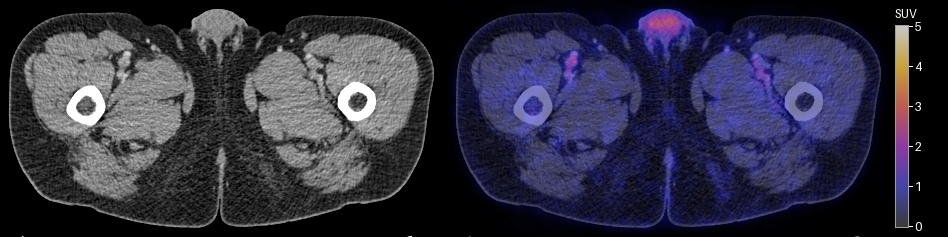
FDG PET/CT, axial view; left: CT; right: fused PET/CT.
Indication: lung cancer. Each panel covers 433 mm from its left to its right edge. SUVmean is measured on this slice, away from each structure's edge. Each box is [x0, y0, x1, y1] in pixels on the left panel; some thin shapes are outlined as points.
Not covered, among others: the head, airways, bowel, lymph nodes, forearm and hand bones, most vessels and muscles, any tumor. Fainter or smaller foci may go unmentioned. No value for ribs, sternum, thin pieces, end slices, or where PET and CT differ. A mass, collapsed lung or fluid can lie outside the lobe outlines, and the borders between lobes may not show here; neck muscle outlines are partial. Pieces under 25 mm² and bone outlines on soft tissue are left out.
Level of the upper thighs, below the pelvic bones.
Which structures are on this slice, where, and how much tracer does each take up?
The left gluteus maximus is at [315, 138, 361, 186], SUVmean 0.5. The right gluteus maximus is at [73, 144, 132, 194], SUVmean 0.4. Left femur, [338, 81, 375, 120], SUVmean 0.5. The right femur is at [67, 85, 104, 125], SUVmean 0.8.